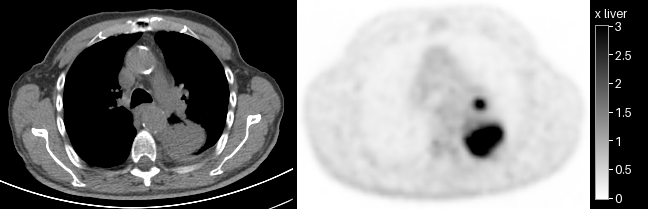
PET/CT with FDG, transverse slice; left: CT; right: PET, darker meaning more uptake.
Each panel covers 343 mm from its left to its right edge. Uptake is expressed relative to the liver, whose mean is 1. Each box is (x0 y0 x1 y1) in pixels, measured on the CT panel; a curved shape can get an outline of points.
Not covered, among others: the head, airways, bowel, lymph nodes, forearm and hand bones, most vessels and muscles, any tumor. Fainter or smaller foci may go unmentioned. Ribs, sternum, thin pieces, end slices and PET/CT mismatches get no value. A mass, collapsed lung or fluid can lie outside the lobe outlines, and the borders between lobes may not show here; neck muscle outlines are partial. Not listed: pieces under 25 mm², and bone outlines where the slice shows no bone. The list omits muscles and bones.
Chest.
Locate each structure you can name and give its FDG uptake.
The right lower lobe is at (84 122 134 166). The left upper lobe is at (155 33 228 155), mean uptake 0.2 times the liver's. Right upper lobe (64 34 140 159): mean uptake 0.2 times the liver's. Aorta (126 47 155 73) and (143 105 165 132): mean uptake 0.7 times the liver's. Pulmonary artery at (155 77 180 109).
There is a focus of increased uptake in the chest, left of the midline, next to the left upper lobe (peak above 3 times the liver's mean, the top of the scale), at (165 121 207 158). A focus of increased uptake lies in the chest, left of the midline, next to the left upper lobe and the pulmonary artery, at (177 97 189 111); peak above 3 times the liver's mean, the top of the scale.